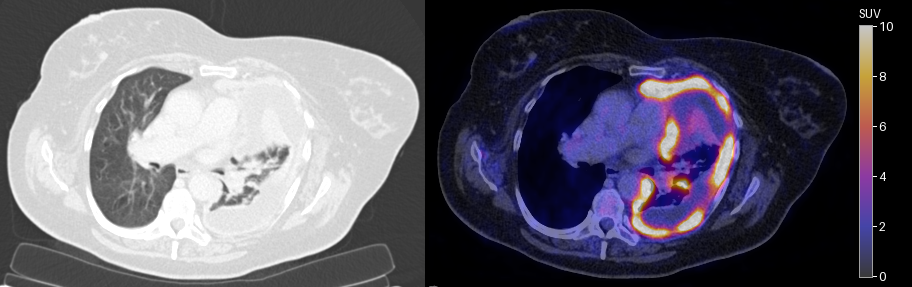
PET/CT with FDG, axial view (lung window); CT on the left, PET fused with CT on the right.
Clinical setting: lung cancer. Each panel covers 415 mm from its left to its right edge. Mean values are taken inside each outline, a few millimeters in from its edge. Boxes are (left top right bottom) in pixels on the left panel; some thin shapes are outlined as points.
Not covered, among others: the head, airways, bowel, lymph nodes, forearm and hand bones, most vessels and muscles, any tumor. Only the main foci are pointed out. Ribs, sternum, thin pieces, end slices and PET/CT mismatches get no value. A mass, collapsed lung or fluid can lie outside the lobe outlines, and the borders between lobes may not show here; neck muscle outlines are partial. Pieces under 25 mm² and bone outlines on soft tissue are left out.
The slice passes through the chest.
| Structure | Location | Uptake |
|---|---|---|
| left lower lobe | (219 192 253 206) | - |
| right lower lobe | (93 164 176 226) | SUVmean 0.8 |
| left upper lobe | (245 144 287 176) | - |
| right upper lobe | (89 67 189 196) | SUVmean 0.6 |
| aorta | (166 92 200 126) and (189 174 220 200) | SUVmean 1.9 |
| pulmonary artery | outline 217,97 229,98 236,103 236,119 228,131 195,143 173,159 157,160 147,156 147,144 197,126 210,101 | SUVmean 1.7 |
| left deep back muscles | (180 241 216 257) | SUVmean 1.0 |
| right deep back muscles | (143 238 169 254) | SUVmean 1.4 |
| left scapula | (303 177 330 213) | - |
| right scapula | (41 143 66 189) | - |
| sternum | (200 65 234 77) | - |
| vertebrae (parts of two levels) | outline 181,189 194,203 190,224 206,237 206,244 199,244 187,236 178,238 178,232 185,225 180,216 167,222 174,232 172,236 162,233 145,239 164,221 167,194 and (172 242 177 259) | SUVmean 2.0 |
| right ribs | (112 69 134 85) and (97 100 106 113) and (84 130 92 149) and outline 87,189 100,214 113,226 139,230 150,225 160,211 163,219 144,238 113,233 101,225 93,214 | - |
| left ribs | (284 81 299 97) and (304 114 313 126) and (303 141 310 160) and (281 178 299 213) and (194 216 210 240) | - |
An area of increased uptake lies in the chest, left of the midline, covering (199 72 307 239); peak above SUV 10, the top of the scale.